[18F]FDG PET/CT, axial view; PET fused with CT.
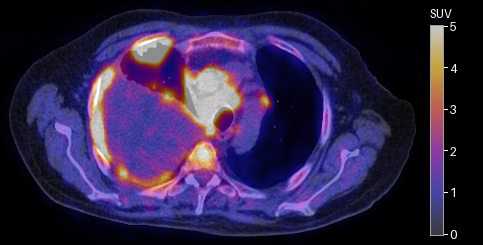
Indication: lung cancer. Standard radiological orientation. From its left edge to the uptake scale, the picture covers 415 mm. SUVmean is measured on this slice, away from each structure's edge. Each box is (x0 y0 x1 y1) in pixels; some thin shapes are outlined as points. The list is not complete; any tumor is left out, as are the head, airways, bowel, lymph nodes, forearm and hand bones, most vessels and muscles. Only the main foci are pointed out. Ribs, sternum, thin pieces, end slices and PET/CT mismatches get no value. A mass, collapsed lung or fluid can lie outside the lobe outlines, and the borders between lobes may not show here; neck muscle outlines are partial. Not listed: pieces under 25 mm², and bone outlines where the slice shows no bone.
Chest.
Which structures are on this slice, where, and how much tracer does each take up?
[{"structure": "left lower lobe", "location": "outline 228,160 236,163 247,173 272,184 254,186 248,183 231,167"}, {"structure": "left upper lobe", "location": "(228 48 321 183)", "uptake": "SUVmean about 0.4"}, {"structure": "aorta", "location": "(234 110 260 149)"}, {"structure": "left deep back muscles", "location": "(207 191 236 209)", "uptake": "SUVmean about 1.2"}, {"structure": "right deep back muscles", "location": "(168 190 196 207)", "uptake": "SUVmean about 1.1"}, {"structure": "left scapula", "location": "outline 343,150 358,150 358,153 347,158 339,176 311,200 311,214 305,214 298,209 279,208 283,202 297,203 307,200 328,183 340,169"}, {"structure": "right scapula", "location": "outline 57,123 70,129 70,153 90,183 101,192 117,194 117,199 89,197 91,188 69,158 68,139 55,128"}, {"structure": "sternum", "location": "(186 31 245 51)"}, {"structure": "vertebrae (parts of two levels)", "location": "(186 142 219 171) and (185 175 198 186) and (208 175 219 184) and (168 185 184 195) and (218 185 234 195) and (195 188 208 214)"}, {"structure": "right ribs", "location": "(133 34 158 47) and (88 79 99 116) and (93 147 109 175) and outline 185,166 186,173 167,189 166,195 161,198 149,193 140,193 174,179"}, {"structure": "left ribs", "location": "(273 39 304 61) and (321 96 329 146) and (285 167 309 190) and (227 178 263 196)"}]
Increased uptake in the chest, near the midline covers (180 66 241 137) (peak over SUV 5, where the scale ends). A focus of increased uptake lies in the chest, right of the midline, at (130 36 173 66); peak over SUV 5, where the scale ends. Increased uptake in the chest, right of the midline, next to a right rib covers (89 66 115 162) (peak over SUV 5, where the scale ends). A focus of increased uptake lies in the spine, at (184 145 212 163); peak over SUV 5, where the scale ends. Focal uptake in the chest, left of the midline, next to the left upper lobe, at (261 95 270 107): peak over SUV 5, where the scale ends. There is a focus of increased uptake in the chest, right of the midline, next to a right rib (peak over SUV 5, where the scale ends), at (117 165 171 188).